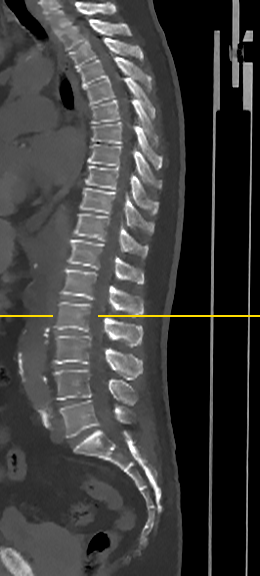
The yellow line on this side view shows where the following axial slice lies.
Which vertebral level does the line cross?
The line crosses the L2 vertebral body.
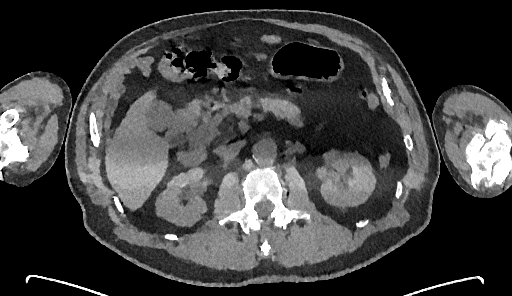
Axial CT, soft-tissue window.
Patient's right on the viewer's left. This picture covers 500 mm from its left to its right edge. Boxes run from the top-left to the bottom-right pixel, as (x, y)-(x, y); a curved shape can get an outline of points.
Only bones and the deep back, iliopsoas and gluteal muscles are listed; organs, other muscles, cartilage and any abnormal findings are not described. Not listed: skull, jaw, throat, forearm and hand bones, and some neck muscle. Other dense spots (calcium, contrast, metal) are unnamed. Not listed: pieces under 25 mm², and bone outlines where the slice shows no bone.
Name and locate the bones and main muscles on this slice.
[{"structure": "part of L1", "location": "(252, 223)-(258, 228)"}, {"structure": "L2 vertebra", "location": "outline (267, 167) (277, 173) (284, 208) (290, 212) (306, 213) (307, 217) (292, 217) (281, 222) (275, 215) (269, 217) (276, 204) (261, 199) (252, 206) (260, 219) (253, 217) (248, 228) (242, 228) (235, 220) (218, 223) (230, 213) (244, 208) (247, 175)"}, {"structure": "left 10th rib", "location": "(405, 136)-(411, 149)"}, {"structure": "left 11th rib", "location": "(395, 182)-(400, 197)"}, {"structure": "left 12th rib", "location": "(357, 221)-(367, 226)"}, {"structure": "right 10th rib", "location": "(91, 113)-(99, 146)"}, {"structure": "right 11th rib", "location": "(114, 196)-(122, 212)"}, {"structure": "right 12th rib", "location": "(166, 235)-(177, 239)"}, {"structure": "left humerus", "location": "(468, 132)-(511, 183)"}, {"structure": "left deep back muscles", "location": "(274, 219)-(348, 263)"}, {"structure": "right deep back muscles", "location": "(181, 227)-(257, 267)"}, {"structure": "left psoas", "location": "(286, 170)-(310, 206)"}, {"structure": "right psoas", "location": "(217, 178)-(239, 212)"}]